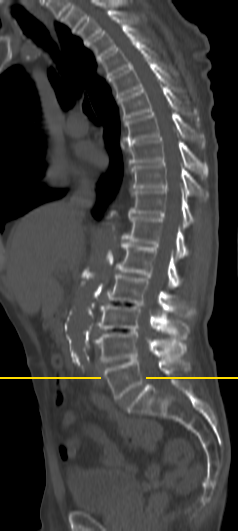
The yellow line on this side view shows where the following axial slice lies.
The line crosses the L5 vertebral body.
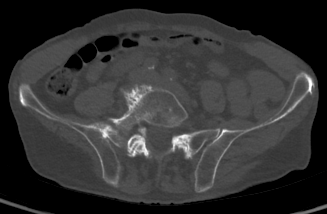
CT, axial slice, bone window.
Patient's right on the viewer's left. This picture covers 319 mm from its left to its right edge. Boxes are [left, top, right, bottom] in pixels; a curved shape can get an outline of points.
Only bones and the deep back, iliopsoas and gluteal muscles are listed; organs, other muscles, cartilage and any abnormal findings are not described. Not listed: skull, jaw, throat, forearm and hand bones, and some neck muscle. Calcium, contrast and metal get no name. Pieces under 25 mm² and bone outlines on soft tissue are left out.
L5 vertebra: [111, 86, 187, 130] and [132, 142, 147, 154]. Left ilium: outline 300,71 312,79 311,94 281,119 238,136 222,155 212,185 204,191 196,191 195,169 204,149 223,129 247,129 273,117 287,101. Right ilium at outline 21,83 27,84 37,100 54,115 84,125 100,123 120,167 115,186 103,178 100,159 82,134 21,103. Sacrum at [168, 129, 219, 157] and [102, 123, 123, 146] and [126, 139, 131, 146]. Left deep back muscles: [163, 162, 190, 192]. The right deep back muscles are at [122, 159, 153, 192]. Left gluteus maximus at [221, 163, 256, 183]. Left gluteus medius at outline 305,101 308,109 303,120 274,146 231,170 223,168 228,154 241,139 277,124. Right gluteus medius at outline 35,115 61,124 81,136 93,150 95,161 77,146 46,128. Left psoas at [199, 81, 224, 112]. Left iliacus: outline 276,107 279,109 273,115 247,126 227,127 221,124 222,121 232,118 250,120. The right psoas is at [75, 83, 114, 114]. Right iliacus: [62, 114, 88, 122].